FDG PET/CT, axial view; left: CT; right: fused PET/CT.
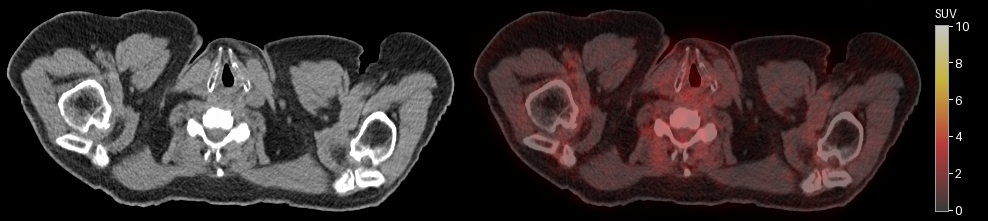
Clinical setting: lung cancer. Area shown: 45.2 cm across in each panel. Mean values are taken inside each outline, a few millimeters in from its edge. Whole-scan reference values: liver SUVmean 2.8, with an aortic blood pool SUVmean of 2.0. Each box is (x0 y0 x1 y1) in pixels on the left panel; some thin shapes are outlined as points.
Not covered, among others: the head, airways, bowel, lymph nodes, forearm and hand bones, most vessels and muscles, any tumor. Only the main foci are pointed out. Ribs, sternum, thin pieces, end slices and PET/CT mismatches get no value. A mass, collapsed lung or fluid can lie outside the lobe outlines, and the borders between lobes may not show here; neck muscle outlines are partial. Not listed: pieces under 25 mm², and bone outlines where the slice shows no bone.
The slice passes through the middle of the neck.
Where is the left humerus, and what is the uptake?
At (350 112 396 168); SUVmean 0.6.
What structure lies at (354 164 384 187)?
Left scapula, SUVmean 1.0.
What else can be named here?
Right scapula: (56 132 91 152); SUVmean 1.0
Left deep back muscles (part): (223 145 248 168); SUVmean 1.7
Right deep back muscles (part): (181 148 196 161)
Right humerus: (58 79 111 134); SUVmean 0.7
Left clavicle: (333 170 354 192); SUVmean 1.2
Right clavicle: (94 145 109 165)
Cervical vertebrae (parts of two levels): (204 108 231 127) and (203 117 211 127) and outline 191,118 212,143 222,142 229,132 241,123 247,125 248,136 239,141 231,139 215,148 204,141 200,134 189,133 and (223 118 231 128) and (217 149 220 159) and (204 151 210 159)